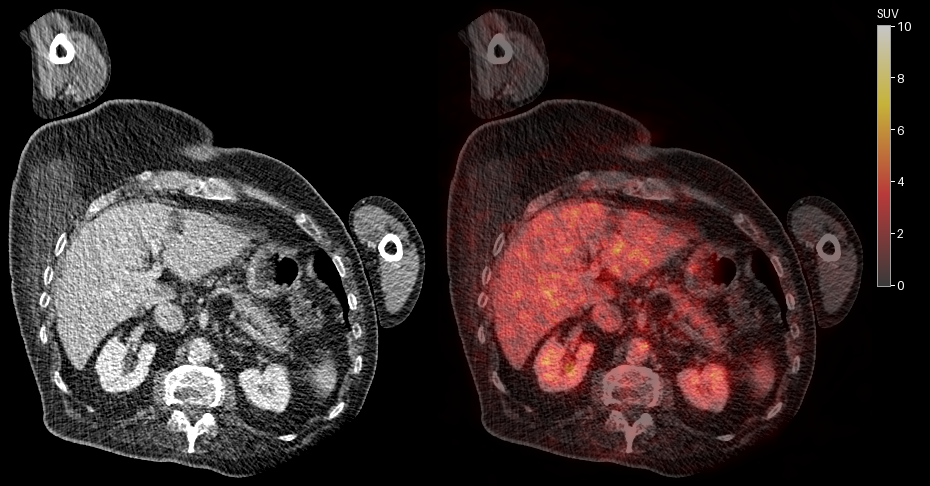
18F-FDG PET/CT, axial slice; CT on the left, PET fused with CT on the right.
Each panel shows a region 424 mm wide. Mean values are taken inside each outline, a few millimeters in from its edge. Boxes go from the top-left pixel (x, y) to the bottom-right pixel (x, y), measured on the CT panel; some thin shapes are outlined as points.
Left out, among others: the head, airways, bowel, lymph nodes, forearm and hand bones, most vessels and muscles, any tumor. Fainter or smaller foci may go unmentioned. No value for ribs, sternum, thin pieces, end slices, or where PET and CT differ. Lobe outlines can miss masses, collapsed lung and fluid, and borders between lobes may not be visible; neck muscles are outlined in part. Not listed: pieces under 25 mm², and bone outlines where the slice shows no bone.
Lower chest and upper abdomen.
On this slice:
- Left adrenal gland: (232, 337) to (249, 344)
- Left kidney: (238, 363) to (290, 411); SUVmean 3.2
- Right kidney: (95, 337) to (156, 391); SUVmean 3.7
- Liver: (55, 203) to (246, 368); SUVmean 3.1
- Left lower lobe: (332, 285) to (346, 311)
- Left upper lobe: (315, 251) to (340, 285)
- Pancreas: outline (218, 282) (233, 283) (238, 292) (251, 295) (255, 305) (274, 315) (274, 321) (286, 328) (285, 341) (282, 342) (286, 350) (277, 350) (264, 342) (264, 332) (249, 319) (241, 318) (232, 297) (218, 288) and (204, 278) to (214, 285); SUVmean 2.4
- Spleen: (315, 365) to (336, 393)
- Stomach: (246, 245) to (297, 297); SUVmean 1.6
- Aorta: (189, 337) to (211, 362); SUVmean 3.1
- Inferior vena cava: (155, 303) to (183, 331); SUVmean 2.6
- Portal and splenic vein: (132, 263) to (162, 290) and (237, 320) to (263, 341) and (146, 234) to (162, 256); SUVmean 2.2
- Left deep back muscles: (200, 426) to (263, 461); SUVmean 0.5
- Right deep back muscles: (121, 422) to (185, 454); SUVmean 0.7
- Left psoas: (229, 388) to (233, 404)
- Right psoas: (154, 372) to (162, 404)
- Left humerus: (378, 234) to (402, 261); SUVmean 0.5
- Right humerus: (48, 33) to (74, 63); SUVmean 0.2
- Vertebrae (parts of two levels): (166, 365) to (223, 405) and (167, 411) to (183, 430) and (203, 414) to (216, 433) and (177, 419) to (208, 442) and (189, 442) to (193, 451); SUVmean 1.3
- Right ribs: (90, 205) to (97, 210) and (55, 234) to (65, 254) and (44, 266) to (52, 282) and (40, 292) to (49, 305) and (41, 326) to (46, 341) and (55, 371) to (65, 390)
- Left ribs: (298, 217) to (316, 234) and (332, 257) to (343, 276) and (347, 294) to (356, 308) and (352, 323) to (360, 336) and (355, 355) to (360, 371) and (331, 403) to (343, 418) and (280, 435) to (296, 439)
On PET there is increased uptake at (104, 357) to (111, 364) and (128, 366) to (135, 375), in or next to the right kidney (highest among them: peak SUV 5.5 in this picture).